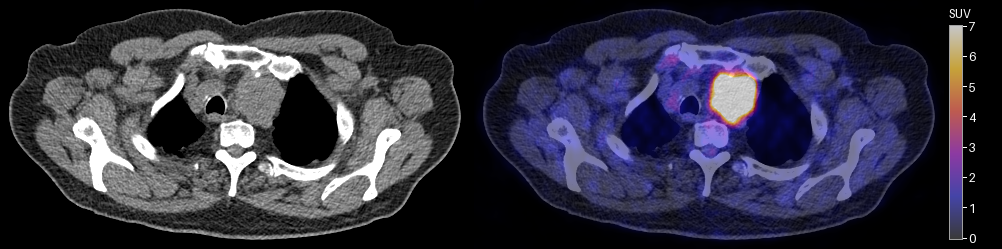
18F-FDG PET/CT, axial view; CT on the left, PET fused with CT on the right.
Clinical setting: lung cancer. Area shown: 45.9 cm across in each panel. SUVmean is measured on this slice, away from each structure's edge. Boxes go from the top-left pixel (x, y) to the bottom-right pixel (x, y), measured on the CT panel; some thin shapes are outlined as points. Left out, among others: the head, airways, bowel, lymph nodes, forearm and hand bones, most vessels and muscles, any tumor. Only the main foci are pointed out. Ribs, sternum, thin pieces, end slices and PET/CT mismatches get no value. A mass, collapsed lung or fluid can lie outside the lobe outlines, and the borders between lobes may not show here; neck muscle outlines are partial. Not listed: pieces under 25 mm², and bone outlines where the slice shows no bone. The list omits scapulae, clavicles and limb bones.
Level of the thoracic inlet.
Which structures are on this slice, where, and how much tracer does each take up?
The left upper lobe is at (274, 75) to (336, 165), SUVmean 0.6. The right upper lobe is at (150, 98) to (202, 154), SUVmean 0.7. The left deep back muscles are at (240, 167) to (278, 197), SUVmean 0.6. Right deep back muscles, (193, 162) to (229, 194), SUVmean 0.6. Sternum: (208, 44) to (267, 69). Vertebrae (parts of two levels) (220, 121) to (253, 146) and outline (220, 150) (234, 160) (244, 154) (254, 155) (254, 159) (239, 170) (233, 196) (229, 194) (231, 172) (224, 162) (215, 157) and (260, 163) to (273, 174): SUVmean 1.4. The right ribs are at (151, 76) to (182, 115) and (134, 136) to (155, 158). Left ribs at (274, 56) to (301, 78) and (337, 105) to (352, 143) and (267, 156) to (332, 178).
An area of increased uptake lies in the chest, left of the midline, next to the left upper lobe, covering (234, 69) to (283, 126); peak above SUV 7, the top of the scale.